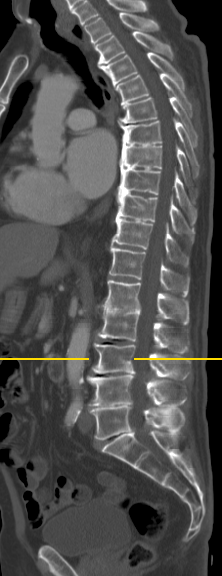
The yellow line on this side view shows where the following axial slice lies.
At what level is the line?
Level: L3.
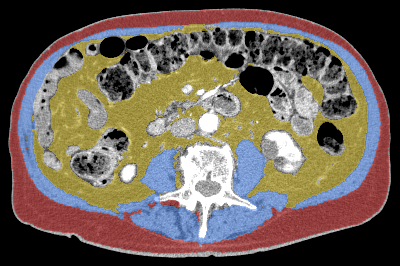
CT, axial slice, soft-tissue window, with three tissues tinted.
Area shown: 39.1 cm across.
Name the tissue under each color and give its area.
Yellow: visceral fat, 202 cm²
Blue: skeletal muscle, 126 cm²
Red: subcutaneous fat, 152 cm²